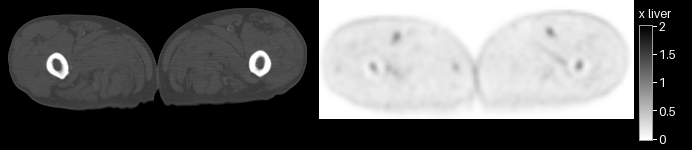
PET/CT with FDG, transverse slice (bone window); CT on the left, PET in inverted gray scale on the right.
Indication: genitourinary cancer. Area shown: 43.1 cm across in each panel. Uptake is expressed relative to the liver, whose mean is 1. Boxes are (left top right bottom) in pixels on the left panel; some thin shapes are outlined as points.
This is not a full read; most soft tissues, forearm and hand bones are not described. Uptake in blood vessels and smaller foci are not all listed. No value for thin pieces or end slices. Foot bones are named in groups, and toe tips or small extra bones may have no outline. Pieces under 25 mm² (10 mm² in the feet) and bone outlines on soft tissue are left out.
The slice passes through the thighs.
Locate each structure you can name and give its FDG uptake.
| Structure | Location | Uptake |
|---|---|---|
| left femur | (248 49 271 77) | mean uptake 0.3 times the liver's |
| right femur | (45 51 69 79) | mean uptake 0.3 times the liver's |